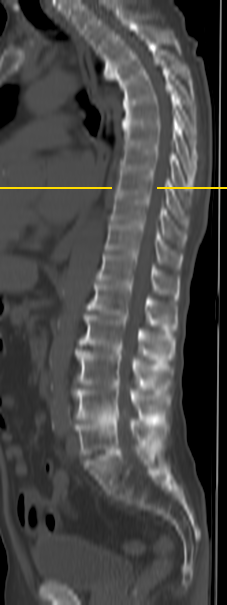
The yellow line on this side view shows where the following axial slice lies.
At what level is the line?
The slice is at T9.
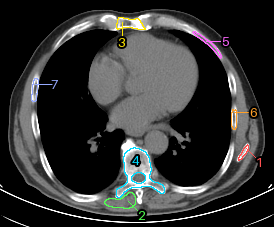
CT, axial slice, soft-tissue window.
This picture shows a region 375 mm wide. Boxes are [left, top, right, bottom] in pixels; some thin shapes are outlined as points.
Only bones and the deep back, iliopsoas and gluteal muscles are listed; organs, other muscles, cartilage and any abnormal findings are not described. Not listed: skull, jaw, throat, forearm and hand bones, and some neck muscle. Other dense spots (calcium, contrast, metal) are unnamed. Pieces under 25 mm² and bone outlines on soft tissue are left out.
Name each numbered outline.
1: left scapula
2: right deep back muscles
3: sternum
4: T9 vertebra
5: left 5th rib
6: left 7th rib
7: right 6th rib
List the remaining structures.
Part of T8: [136, 189, 142, 200]
Left 6th rib: [228, 76, 235, 94]
Left 8th rib: [222, 147, 232, 174]
Left 9th rib: outline 155,170 161,179 174,186 202,187 204,189 192,193 172,191 167,184 152,177
Right 5th rib: [56, 31, 71, 46]
Right 7th rib: [32, 115, 39, 137]
Right 8th rib: [40, 154, 52, 179]
Right 9th rib: [72, 195, 98, 201]
Left deep back muscles: [143, 190, 176, 206]